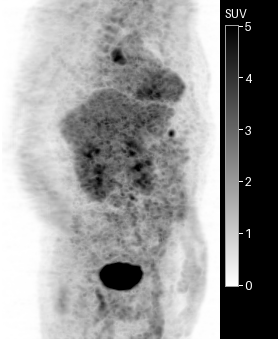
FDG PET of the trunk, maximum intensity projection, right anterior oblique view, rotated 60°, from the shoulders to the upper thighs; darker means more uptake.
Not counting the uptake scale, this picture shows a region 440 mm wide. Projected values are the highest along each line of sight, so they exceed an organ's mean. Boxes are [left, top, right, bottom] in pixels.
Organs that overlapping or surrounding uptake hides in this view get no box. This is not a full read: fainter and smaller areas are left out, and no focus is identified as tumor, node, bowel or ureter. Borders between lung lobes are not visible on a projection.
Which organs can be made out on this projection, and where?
The heart is at [110, 59, 186, 110], SUV up to 4.8 here. The liver is at [60, 88, 179, 192], around SUV 3.0 as projected. Left kidney [113, 130, 157, 197]: peak above the display maximum of SUV 5. The right kidney is at [71, 133, 118, 204], peak above the display maximum of SUV 5. The bladder is at [97, 260, 145, 291], peak above the display maximum of SUV 5.
Focal uptake in the left lung field, in or next to the lower lobe of the left lung, at [111, 49, 127, 65]: peak above the display maximum of SUV 5.